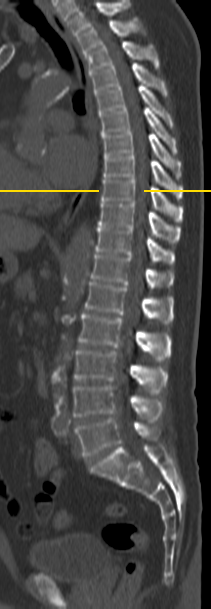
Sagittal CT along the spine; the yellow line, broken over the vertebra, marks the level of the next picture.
Level: T9.
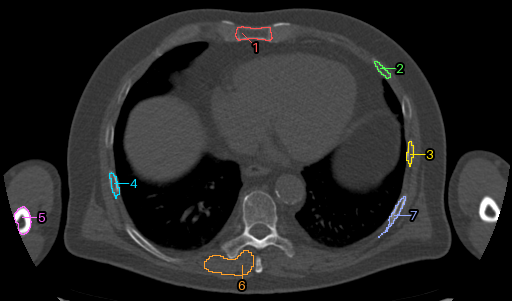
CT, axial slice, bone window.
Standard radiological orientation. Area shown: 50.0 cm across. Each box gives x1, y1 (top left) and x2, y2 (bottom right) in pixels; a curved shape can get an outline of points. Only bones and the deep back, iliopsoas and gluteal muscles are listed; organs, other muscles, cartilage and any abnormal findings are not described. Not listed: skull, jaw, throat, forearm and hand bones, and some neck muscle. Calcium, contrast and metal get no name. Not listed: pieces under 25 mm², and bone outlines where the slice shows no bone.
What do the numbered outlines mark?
1: sternum
2: left 6th rib
3: left 8th rib
4: right 8th rib
5: right humerus
6: right deep back muscles
7: left 9th rib
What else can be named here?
Part of T8: x1=255 y1=256 x2=262 y2=272
T9 vertebra: x1=226 y1=192 x2=294 y2=258
Left 7th rib: x1=403 y1=96 x2=411 y2=118
Right 6th rib: x1=118 y1=82 x2=130 y2=103
Right 7th rib: x1=106 y1=125 x2=113 y2=148
Right 9th rib: outline 127,227 142,236 158,252 179,260 167,261 153,252 147,251 129,234 and x1=235 y1=225 x2=240 y2=232
Left humerus: x1=479 y1=195 x2=499 y2=223
Left deep back muscles: x1=264 y1=250 x2=317 y2=272